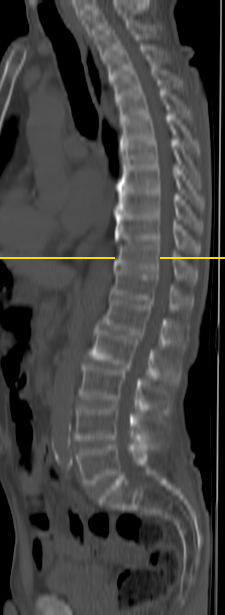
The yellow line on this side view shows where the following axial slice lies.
The slice is at T11.
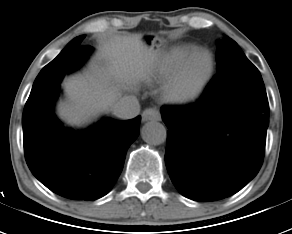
CT, axial slice, soft-tissue window.
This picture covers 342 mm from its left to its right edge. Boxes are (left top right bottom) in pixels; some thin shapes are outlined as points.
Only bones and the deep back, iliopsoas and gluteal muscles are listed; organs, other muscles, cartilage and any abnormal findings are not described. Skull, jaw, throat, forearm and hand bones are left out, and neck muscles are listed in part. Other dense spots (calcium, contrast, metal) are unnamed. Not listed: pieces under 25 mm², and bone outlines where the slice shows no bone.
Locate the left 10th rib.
At (229 183 251 203).
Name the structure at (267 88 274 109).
Left 8th rib.
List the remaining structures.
Right 7th rib: (39 54 48 66)
Left deep back muscles: (147 200 192 218)
Right 11th rib: (96 192 111 204)
Right 9th rib: (17 127 22 151)
Left 11th rib: (179 196 197 206)
Right 8th rib: (21 84 31 103)
T11 vertebra: (117 147 166 201)
Right deep back muscles: (97 199 139 216)
Right 10th rib: (34 179 56 200)
Left 7th rib: (247 52 263 70)
Left 9th rib: (266 130 272 153)